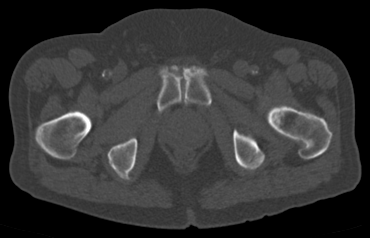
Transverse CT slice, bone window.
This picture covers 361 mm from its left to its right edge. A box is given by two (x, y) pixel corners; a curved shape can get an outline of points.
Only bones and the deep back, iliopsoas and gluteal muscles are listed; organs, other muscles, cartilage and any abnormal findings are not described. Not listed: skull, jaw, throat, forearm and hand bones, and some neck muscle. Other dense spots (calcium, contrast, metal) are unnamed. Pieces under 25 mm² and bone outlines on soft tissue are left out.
The slice passes through the pelvis.
Left pubic bone at (183, 67)-(211, 106). Left ischium at (233, 129)-(263, 171). Right ischium at (107, 138)-(137, 178). Right hip bone at (157, 67)-(180, 112). The left femur is at (267, 104)-(332, 158). Right femur at (35, 110)-(91, 159). Left gluteus maximus at (203, 156)-(337, 208). Right gluteus maximus: (33, 158)-(168, 206). The left iliopsoas is at (266, 72)-(296, 100). Right iliopsoas at (76, 86)-(95, 111).